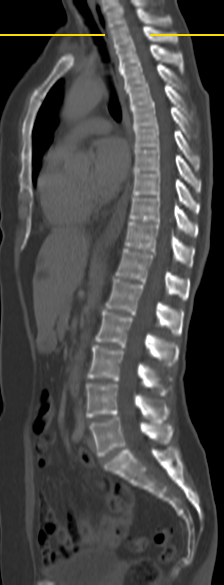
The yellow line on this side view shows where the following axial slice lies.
The slice is at T2.
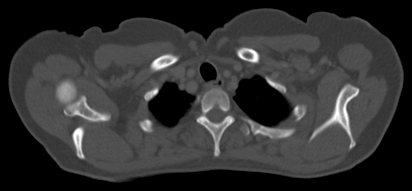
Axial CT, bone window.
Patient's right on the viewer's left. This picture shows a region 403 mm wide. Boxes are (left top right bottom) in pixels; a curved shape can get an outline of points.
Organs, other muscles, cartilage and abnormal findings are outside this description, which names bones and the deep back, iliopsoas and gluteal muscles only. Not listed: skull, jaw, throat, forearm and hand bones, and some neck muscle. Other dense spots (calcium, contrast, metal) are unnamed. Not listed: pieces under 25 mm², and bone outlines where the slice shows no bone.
| Structure | Location |
|---|---|
| T2 | (202 88 228 114) and outline 199,116 205,116 214,124 218,124 226,116 233,118 232,123 228,124 221,133 218,155 214,154 216,144 213,135 207,127 197,121 |
| part of T3 | (240 125 248 134) |
| left rib 1 | (266 78 285 92) |
| left rib 2 | (294 105 305 120) |
| left rib 3 | (245 120 293 137) |
| right rib 1 | (145 88 158 101) |
| right rib 2 | (140 119 152 131) |
| left clavicle | (236 47 260 62) |
| right clavicle | (150 54 178 71) |
| right humerus | (55 80 79 105) |
| left scapula | outline 345,84 358,89 357,95 346,106 354,145 349,147 347,134 336,126 323,130 309,143 315,128 331,114 336,97 |
| right scapula | outline 79,94 85,97 91,108 110,116 85,129 83,158 78,156 72,140 72,134 81,121 63,111 63,106 |
| left paraspinal muscles | (223 128 248 152) |
| right paraspinal muscles | (180 125 212 151) |